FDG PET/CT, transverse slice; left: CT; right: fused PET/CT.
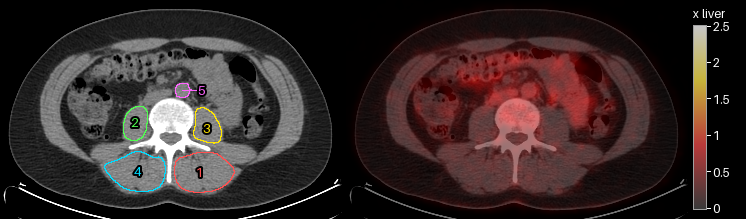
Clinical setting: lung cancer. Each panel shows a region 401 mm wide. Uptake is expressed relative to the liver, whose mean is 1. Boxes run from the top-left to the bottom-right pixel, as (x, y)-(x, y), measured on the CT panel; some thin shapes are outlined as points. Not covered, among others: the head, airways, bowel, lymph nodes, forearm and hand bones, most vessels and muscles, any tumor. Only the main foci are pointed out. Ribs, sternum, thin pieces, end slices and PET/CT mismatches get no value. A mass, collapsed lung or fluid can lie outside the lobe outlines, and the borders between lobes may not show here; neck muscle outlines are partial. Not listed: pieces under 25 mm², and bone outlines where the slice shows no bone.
Abdomen.
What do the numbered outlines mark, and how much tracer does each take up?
1: left paraspinal muscles, about 0.2 x liver
2: right psoas muscle, about 0.3 x liver
3: left psoas muscle, about 0.2 x liver
4: right paraspinal muscles, about 0.2 x liver
5: aorta
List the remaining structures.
IVC: (151, 94)-(160, 98)
Vertebra: outline (167, 99) (180, 101) (190, 108) (192, 122) (185, 133) (186, 137) (208, 148) (206, 150) (188, 145) (183, 150) (177, 148) (171, 157) (170, 181) (167, 180) (167, 155) (162, 147) (158, 150) (154, 145) (129, 147) (145, 142) (154, 135) (155, 131) (149, 120) (150, 113) (157, 103); about 0.7 x liver